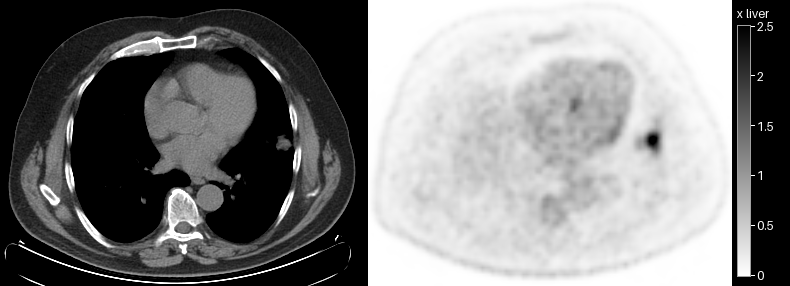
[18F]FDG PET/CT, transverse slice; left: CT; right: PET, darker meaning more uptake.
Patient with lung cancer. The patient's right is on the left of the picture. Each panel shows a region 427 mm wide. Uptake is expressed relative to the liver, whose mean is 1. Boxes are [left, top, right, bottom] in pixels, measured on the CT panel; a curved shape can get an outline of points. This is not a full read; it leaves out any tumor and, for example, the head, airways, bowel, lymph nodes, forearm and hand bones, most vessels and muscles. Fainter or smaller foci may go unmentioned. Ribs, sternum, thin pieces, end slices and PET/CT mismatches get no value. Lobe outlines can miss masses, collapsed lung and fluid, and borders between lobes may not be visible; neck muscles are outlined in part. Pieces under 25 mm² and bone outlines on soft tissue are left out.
The slice passes through the chest.
On this slice:
Left lower lobe: [207, 161, 291, 242]; mean uptake 0.3 times the liver's
Right lower lobe: [72, 144, 189, 242]; mean uptake 0.4 times the liver's
Right middle lobe: [72, 54, 172, 148]; mean uptake 0.3 times the liver's
Left upper lobe: [222, 48, 293, 165]; mean uptake 0.3 times the liver's
Myocardium: [202, 76, 256, 144]; mean uptake 0.9 times the liver's
Left atrium: [166, 129, 220, 171]; mean uptake 0.7 times the liver's
Right atrium: [143, 87, 168, 137]; mean uptake 0.6 times the liver's
Left ventricle: outline 233,91 241,98 240,113 231,126 219,129 219,137 202,120 204,117 211,127 219,129 222,108
Right ventricle: [164, 64, 226, 107]; mean uptake 0.7 times the liver's
Aorta: [162, 102, 195, 131] and [196, 184, 224, 211]; mean uptake 0.7 times the liver's
Left deep back muscles: [189, 241, 225, 257]; mean uptake 0.3 times the liver's
Right deep back muscles: [145, 240, 178, 258]; mean uptake 0.3 times the liver's
Left scapula: [309, 191, 316, 195]
Right scapula: [40, 185, 58, 204]
Sternum: [159, 35, 197, 50]
Vertebrae (parts of two levels): [156, 190, 202, 243] and [180, 244, 185, 253]; mean uptake 0.8 times the liver's
Right ribs: [79, 75, 93, 95] and [67, 118, 72, 144] and [66, 165, 74, 192] and outline 77,211 85,217 102,239 111,247 99,242 87,230
Left ribs: [260, 58, 280, 81] and [290, 106, 296, 130] and [293, 149, 300, 172] and [280, 192, 292, 216]
There is a focus of increased uptake in the chest, left of the midline (peak above 2.5 times the liver's mean, the top of the scale), at [277, 132, 291, 150].